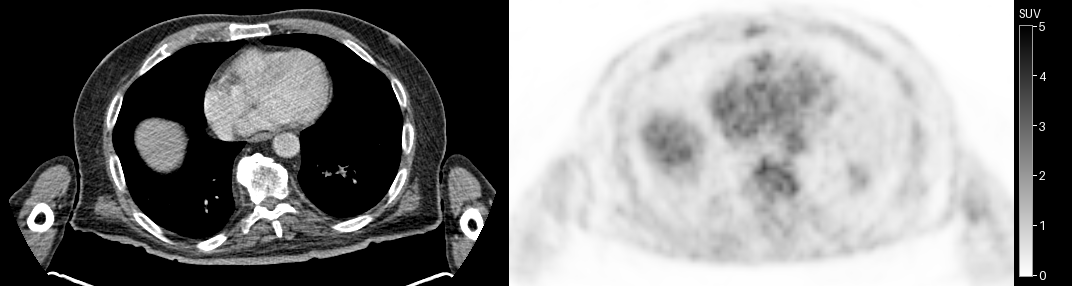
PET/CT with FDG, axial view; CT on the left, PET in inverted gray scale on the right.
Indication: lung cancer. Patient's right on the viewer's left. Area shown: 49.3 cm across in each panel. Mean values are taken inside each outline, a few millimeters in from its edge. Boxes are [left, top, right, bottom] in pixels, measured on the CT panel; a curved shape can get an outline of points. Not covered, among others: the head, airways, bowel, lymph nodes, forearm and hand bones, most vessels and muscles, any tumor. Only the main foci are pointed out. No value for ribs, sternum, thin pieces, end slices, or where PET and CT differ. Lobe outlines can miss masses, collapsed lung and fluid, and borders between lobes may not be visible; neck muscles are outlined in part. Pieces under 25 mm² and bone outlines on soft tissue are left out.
Lower chest and upper abdomen.
Liver, [136, 121, 183, 169], SUVmean 2.5. The left lower lobe is at [298, 98, 402, 217], SUVmean 0.7. The right lower lobe is at [113, 118, 243, 238], SUVmean 0.7. The right middle lobe is at [118, 41, 243, 123], SUVmean 0.5. Left upper lobe, outline 296,33 323,36 345,45 385,76 394,97 356,107 342,117 323,117 336,94 335,81 326,61 309,47 273,44 264,40 269,36, SUVmean 0.4. Myocardium, outline 296,47 309,48 320,56 328,75 325,106 320,114 305,123 295,123 292,119 315,103 319,86 315,64 306,55 295,54 287,58 269,86 256,87 270,64, SUVmean 1.3. The left atrium is at [239, 104, 291, 132], SUVmean 2.3. The right atrium is at [201, 79, 246, 134], SUVmean 2.3. Left ventricle, [255, 55, 318, 118], SUVmean 1.9. The right ventricle is at [227, 47, 283, 92], SUVmean 1.6. Aorta, [273, 133, 300, 157], SUVmean 2.3. The inferior vena cava is at [219, 133, 231, 140]. The left deep back muscles are at [283, 216, 318, 235], SUVmean 0.9. Right deep back muscles, [233, 221, 271, 243], SUVmean 1.1. The left humerus is at [460, 208, 482, 239], SUVmean 1.0. Right humerus [27, 203, 53, 232]: SUVmean 0.5. The sternum is at [230, 24, 270, 38]. Vertebrae (parts of two levels), [236, 153, 288, 203] and outline 281,204 289,205 297,212 286,211 277,217 258,218 249,225 246,232 241,228 241,221 255,211 256,205 272,212 and [273, 221, 280, 235], SUVmean 2.4. Right ribs at [141, 45, 168, 74] and [107, 96, 121, 129] and [110, 156, 125, 189] and [135, 213, 171, 243] and [201, 235, 225, 249]. Left ribs: [346, 42, 374, 63] and [392, 79, 405, 106] and [403, 125, 412, 152] and [387, 170, 405, 203] and [333, 218, 369, 231].